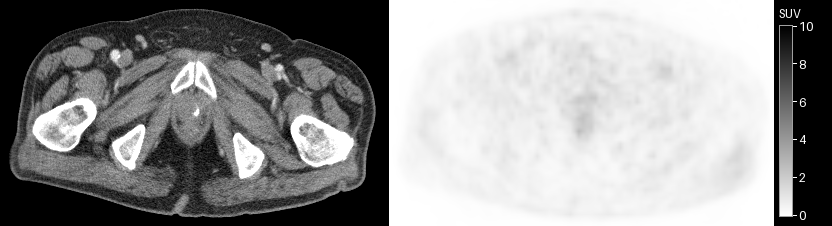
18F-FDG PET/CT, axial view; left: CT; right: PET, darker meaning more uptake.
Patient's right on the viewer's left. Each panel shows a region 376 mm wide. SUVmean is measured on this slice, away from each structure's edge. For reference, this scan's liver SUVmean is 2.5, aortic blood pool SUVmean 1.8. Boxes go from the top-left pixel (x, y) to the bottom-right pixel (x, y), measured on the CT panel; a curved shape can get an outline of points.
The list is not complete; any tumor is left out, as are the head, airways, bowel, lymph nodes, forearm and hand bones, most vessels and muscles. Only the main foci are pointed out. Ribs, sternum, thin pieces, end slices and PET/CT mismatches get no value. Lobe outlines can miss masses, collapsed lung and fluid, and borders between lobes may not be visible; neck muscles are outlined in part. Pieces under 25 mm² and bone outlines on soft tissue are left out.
Pelvis.
Outlined structures:
Right femoral artery: (112, 50) to (119, 59)
Left gluteus maximus: (204, 170) to (345, 203); SUVmean 0.6
Right gluteus maximus: (26, 149) to (170, 196); SUVmean 0.5
Left iliopsoas: (289, 92) to (310, 112); SUVmean 0.8
Right iliopsoas: (78, 70) to (103, 96); SUVmean 0.8
Left ischium: (234, 134) to (263, 177); SUVmean 0.6
Left pubic body: (195, 61) to (216, 99); SUVmean 1.2
Right ischium: (112, 124) to (145, 168); SUVmean 0.6
Right pubic body: (171, 63) to (194, 94); SUVmean 1.0
Left femur: (291, 114) to (352, 166); SUVmean 0.6
Right femur: (33, 98) to (96, 151); SUVmean 0.5